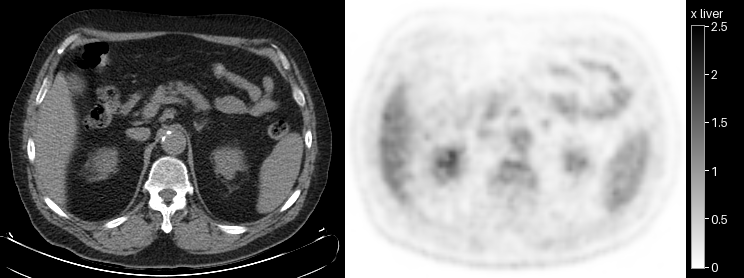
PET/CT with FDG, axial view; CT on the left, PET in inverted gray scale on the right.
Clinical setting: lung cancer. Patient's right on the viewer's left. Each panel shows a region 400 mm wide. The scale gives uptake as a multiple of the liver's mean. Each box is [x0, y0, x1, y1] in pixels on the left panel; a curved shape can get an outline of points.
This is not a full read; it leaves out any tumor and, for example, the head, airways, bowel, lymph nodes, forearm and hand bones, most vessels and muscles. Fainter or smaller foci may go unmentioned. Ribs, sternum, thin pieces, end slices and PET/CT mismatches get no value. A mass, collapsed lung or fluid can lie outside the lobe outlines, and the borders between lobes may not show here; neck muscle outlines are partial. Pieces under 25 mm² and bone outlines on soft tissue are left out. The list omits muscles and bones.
Abdominal level.
The left adrenal is at [193, 121, 205, 132]. The gallbladder is at [65, 74, 85, 95], about 0.3 x liver. Left kidney: [214, 147, 246, 179]. The right kidney is at [93, 148, 117, 174], about 1.5 x liver. Liver [35, 73, 77, 205]: mean uptake on this slice 0.9 times the whole liver's mean. The pancreas is at [151, 82, 210, 111], about 0.4 x liver. Spleen [256, 133, 302, 212]: about 0.8 x liver. Aorta [161, 129, 185, 154]: about 0.9 x liver. The IVC is at [125, 128, 150, 139], about 0.7 x liver. Portal or splenic vein: [142, 103, 158, 118] and [164, 96, 183, 104].